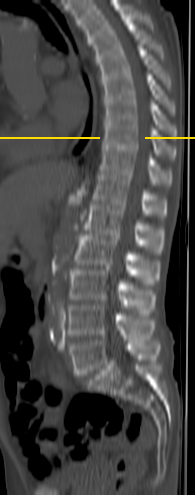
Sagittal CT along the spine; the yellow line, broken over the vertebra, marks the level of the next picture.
The line runs through the body of T10.
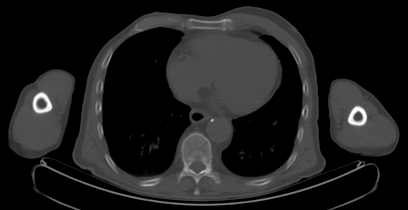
CT, axial slice, bone window.
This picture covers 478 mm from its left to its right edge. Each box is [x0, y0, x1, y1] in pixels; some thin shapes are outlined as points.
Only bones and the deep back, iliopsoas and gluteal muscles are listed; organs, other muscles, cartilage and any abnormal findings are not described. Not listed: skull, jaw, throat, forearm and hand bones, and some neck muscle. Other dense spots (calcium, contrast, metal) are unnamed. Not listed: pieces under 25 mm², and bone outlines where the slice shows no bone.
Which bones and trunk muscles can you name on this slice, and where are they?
Labeled structures:
- T10: [177, 133, 219, 182]
- Left rib 5: [289, 47, 301, 65]
- Left rib 6: [303, 81, 308, 95]
- Left rib 7: [302, 106, 307, 118]
- Left rib 8: [297, 128, 302, 141]
- Left rib 9: [286, 152, 296, 168]
- Left rib 10: [247, 178, 272, 185]
- Right rib 5: [102, 51, 111, 68]
- Right rib 6: [96, 80, 102, 92]
- Right rib 7: [95, 101, 100, 114]
- Right rib 8: [98, 124, 102, 137]
- Right rib 9: [105, 154, 116, 172]
- Right rib 10: [138, 178, 160, 186]
- Sternum: [188, 19, 225, 29]
- Left humerus: [348, 105, 366, 126]
- Right humerus: [33, 92, 52, 114]
- Left paraspinal muscles: [200, 179, 240, 193]
- Right paraspinal muscles: [162, 179, 192, 193]